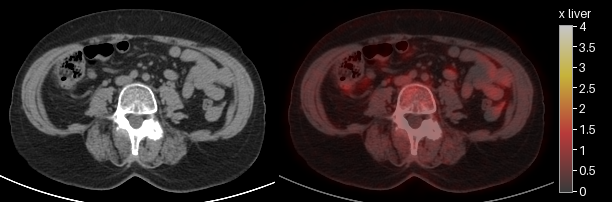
18F-FDG PET/CT, axial view; left: CT; right: fused PET/CT.
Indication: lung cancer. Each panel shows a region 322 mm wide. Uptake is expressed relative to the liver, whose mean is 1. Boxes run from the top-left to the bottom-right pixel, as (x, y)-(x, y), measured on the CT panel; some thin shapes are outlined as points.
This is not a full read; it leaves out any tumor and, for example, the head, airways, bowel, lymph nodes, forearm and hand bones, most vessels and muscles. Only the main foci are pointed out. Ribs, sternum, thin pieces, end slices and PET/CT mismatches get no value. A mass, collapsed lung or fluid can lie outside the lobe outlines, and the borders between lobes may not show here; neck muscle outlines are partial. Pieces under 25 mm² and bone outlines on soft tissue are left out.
The slice passes through the abdomen.
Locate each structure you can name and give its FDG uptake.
The left common iliac artery is at (142, 73)-(149, 80). The right common iliac artery is at (130, 70)-(137, 77). The inferior vena cava is at (117, 76)-(129, 84). The left deep back muscles are at (141, 132)-(184, 166), mean uptake 0.4 times the liver's. Right deep back muscles, (87, 126)-(129, 163), mean uptake 0.5 times the liver's. The left psoas is at (159, 85)-(180, 119), mean uptake 0.4 times the liver's. The right psoas is at (89, 87)-(112, 114), mean uptake 0.5 times the liver's. Vertebrae (parts of two levels), (110, 84)-(158, 154) and (157, 128)-(161, 136), mean uptake 0.8 times the liver's.